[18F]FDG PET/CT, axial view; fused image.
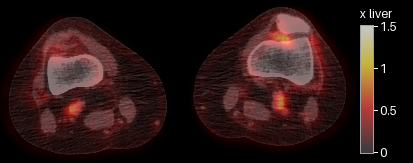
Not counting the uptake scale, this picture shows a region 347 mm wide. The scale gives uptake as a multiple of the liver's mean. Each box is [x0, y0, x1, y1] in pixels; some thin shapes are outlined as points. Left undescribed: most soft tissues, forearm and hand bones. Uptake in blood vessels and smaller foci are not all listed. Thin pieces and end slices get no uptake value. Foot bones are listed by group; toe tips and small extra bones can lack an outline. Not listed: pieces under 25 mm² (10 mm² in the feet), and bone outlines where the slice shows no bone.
At or near the knees.
Left femur, [247, 37, 313, 85], mean uptake 0.1 times the liver's. Right femur, [47, 54, 103, 94], mean uptake 0.1 times the liver's. Left patella [276, 14, 308, 33]: mean uptake 0.2 times the liver's.
A focus of increased uptake lies in the left knee region, next to the left femur, at [281, 36, 287, 40]; peak uptake 0.9 times the liver's mean. Blood vessels and other physiologic uptake can look like this, as can disease.